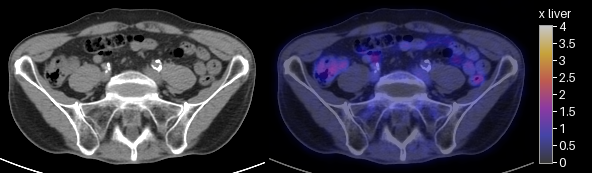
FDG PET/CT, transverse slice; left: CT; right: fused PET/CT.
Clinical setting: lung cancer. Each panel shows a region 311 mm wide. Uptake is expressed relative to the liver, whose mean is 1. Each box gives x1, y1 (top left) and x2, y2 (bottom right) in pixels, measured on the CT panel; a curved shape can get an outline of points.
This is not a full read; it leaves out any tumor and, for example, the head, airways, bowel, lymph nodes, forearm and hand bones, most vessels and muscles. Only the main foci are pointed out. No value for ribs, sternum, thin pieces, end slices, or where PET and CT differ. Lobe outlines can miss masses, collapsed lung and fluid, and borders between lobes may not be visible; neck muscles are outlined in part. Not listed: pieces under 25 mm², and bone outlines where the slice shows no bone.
The slice passes through the pelvis.
Anatomy and uptake:
- Left iliac artery: x1=151 y1=60 x2=161 y2=70
- Right iliac artery: x1=103 y1=63 x2=109 y2=70
- Left iliac vein: x1=144 y1=67 x2=162 y2=84
- Right iliac vein: x1=101 y1=71 x2=109 y2=80
- Left deep back muscles: x1=139 y1=142 x2=163 y2=158; mean uptake 0.5 times the liver's
- Right deep back muscles: x1=100 y1=139 x2=128 y2=159; mean uptake 0.4 times the liver's
- Left gluteus medius: outline 238,79 242,80 242,84 207,128 199,136 191,137 191,126 202,110; mean uptake 0.3 times the liver's
- Right gluteus medius: outline 21,79 41,93 69,122 73,130 70,137 45,119 23,89; mean uptake 0.3 times the liver's
- Left psoas: x1=161 y1=64 x2=193 y2=90; mean uptake 0.4 times the liver's
- Left iliacus: outline 222,77 224,77 222,82 206,97 195,102 189,100 199,91
- Right psoas: x1=69 y1=65 x2=100 y2=90; mean uptake 0.3 times the liver's
- Right iliacus: outline 41,79 53,89 65,94 73,100 71,102 65,102 54,97 42,85
- Left ilium: outline 238,55 247,62 247,71 202,106 187,127 186,146 179,153 174,153 166,142 166,134 182,113 184,104 196,104 211,96 225,80 233,58; mean uptake 0.2 times the liver's
- Right ilium: outline 23,56 30,58 38,80 57,101 66,105 77,104 82,117 96,134 98,144 91,154 82,152 78,146 76,131 67,116 40,89 17,72 15,63; mean uptake 0.2 times the liver's
- Sacrum: x1=79 y1=92 x2=182 y2=134 and outline 116,127 122,136 132,143 145,129 150,132 151,138 144,139 136,145 134,159 131,158 130,147 113,138; mean uptake 0.6 times the liver's
- Vertebra: x1=109 y1=71 x2=155 y2=86